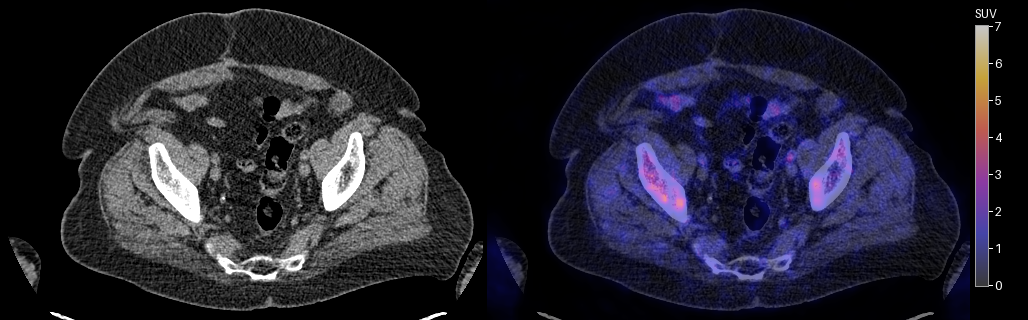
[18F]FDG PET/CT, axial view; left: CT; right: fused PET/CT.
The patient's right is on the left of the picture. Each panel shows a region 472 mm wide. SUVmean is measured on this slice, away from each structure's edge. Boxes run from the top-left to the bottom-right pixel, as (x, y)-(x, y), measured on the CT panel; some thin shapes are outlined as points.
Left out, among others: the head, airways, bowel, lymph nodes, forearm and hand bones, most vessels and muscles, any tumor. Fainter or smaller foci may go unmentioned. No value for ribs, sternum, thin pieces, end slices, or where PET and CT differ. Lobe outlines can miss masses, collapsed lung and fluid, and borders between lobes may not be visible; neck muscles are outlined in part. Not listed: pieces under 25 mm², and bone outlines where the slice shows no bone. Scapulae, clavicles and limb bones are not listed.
The slice passes through the pelvis.
[{"structure": "left iliac artery", "location": "(301, 148)-(307, 159)"}, {"structure": "right iliac artery", "location": "(211, 153)-(220, 164)"}, {"structure": "left iliac vein", "location": "(299, 160)-(310, 176)"}, {"structure": "right iliac vein", "location": "(210, 165)-(220, 179)"}, {"structure": "left gluteus maximus", "location": "outline (413, 208) (420, 210) (424, 222) (423, 233) (415, 238) (361, 250) (318, 273) (308, 273) (305, 269) (322, 248) (348, 228)", "uptake": "mean SUV 0.6"}, {"structure": "right gluteus maximus", "location": "(116, 220)-(221, 280)", "uptake": "mean SUV 0.8"}, {"structure": "left gluteus medius", "location": "(341, 139)-(421, 223)", "uptake": "mean SUV 0.8"}, {"structure": "right gluteus medius", "location": "(105, 156)-(183, 232)", "uptake": "mean SUV 0.9"}, {"structure": "left gluteus minimus", "location": "(353, 137)-(387, 199)", "uptake": "mean SUV 0.8"}, {"structure": "right gluteus minimus", "location": "outline (134, 145) (143, 150) (150, 179) (172, 209) (154, 203) (134, 181) (130, 159)", "uptake": "mean SUV 1.0"}, {"structure": "left iliopsoas muscle", "location": "(308, 116)-(370, 173)", "uptake": "mean SUV 0.8"}, {"structure": "right iliopsoas muscle", "location": "(147, 128)-(207, 181)", "uptake": "mean SUV 0.8"}, {"structure": "left pelvic bone", "location": "(323, 132)-(365, 209)", "uptake": "mean SUV 1.8"}, {"structure": "right pelvic bone", "location": "(149, 143)-(199, 221)", "uptake": "mean SUV 2.4"}, {"structure": "sacrum", "location": "(217, 255)-(304, 280)", "uptake": "mean SUV 0.9"}]